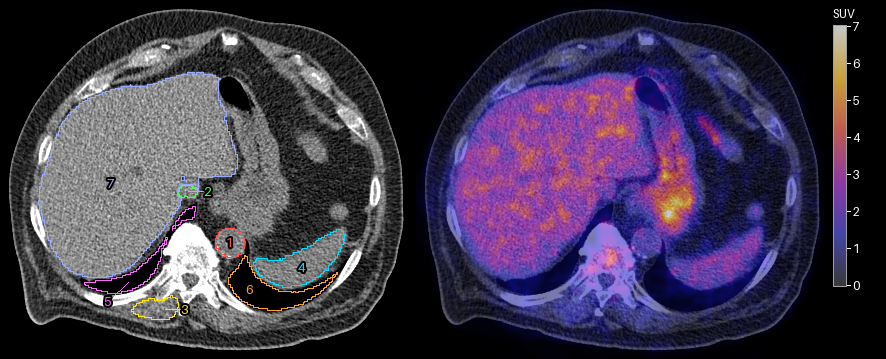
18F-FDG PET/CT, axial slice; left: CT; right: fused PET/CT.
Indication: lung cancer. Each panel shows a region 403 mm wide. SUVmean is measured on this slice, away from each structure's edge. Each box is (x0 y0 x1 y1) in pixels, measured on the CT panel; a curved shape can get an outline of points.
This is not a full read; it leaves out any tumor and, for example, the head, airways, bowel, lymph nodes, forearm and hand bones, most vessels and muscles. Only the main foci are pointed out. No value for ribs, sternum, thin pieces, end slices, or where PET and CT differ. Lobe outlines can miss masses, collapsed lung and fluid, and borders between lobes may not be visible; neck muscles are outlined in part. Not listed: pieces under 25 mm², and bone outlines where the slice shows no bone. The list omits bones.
Level of the lung bases and upper abdomen.
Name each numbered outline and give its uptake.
1: aorta, SUVmean 1.6
2: inferior vena cava
3: right deep back muscles, SUVmean 1.3
4: spleen, SUVmean 2.3
5: right lower lobe, SUVmean 0.9
6: left lower lobe, SUVmean 0.7
7: liver, SUVmean 2.9
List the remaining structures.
Stomach: (219 75 289 234); SUVmean 3.2; within 1 cm of its outline or inside it: peak above SUV 7, the top of the scale
Left deep back muscles: (192 298 246 328); SUVmean 1.0